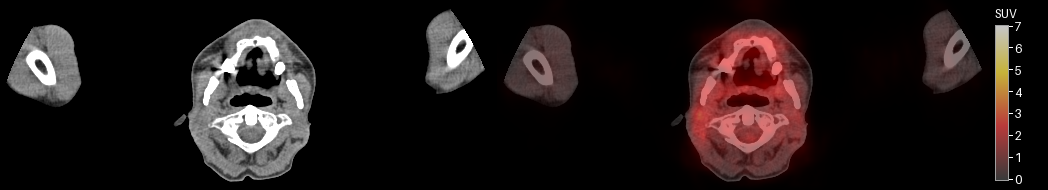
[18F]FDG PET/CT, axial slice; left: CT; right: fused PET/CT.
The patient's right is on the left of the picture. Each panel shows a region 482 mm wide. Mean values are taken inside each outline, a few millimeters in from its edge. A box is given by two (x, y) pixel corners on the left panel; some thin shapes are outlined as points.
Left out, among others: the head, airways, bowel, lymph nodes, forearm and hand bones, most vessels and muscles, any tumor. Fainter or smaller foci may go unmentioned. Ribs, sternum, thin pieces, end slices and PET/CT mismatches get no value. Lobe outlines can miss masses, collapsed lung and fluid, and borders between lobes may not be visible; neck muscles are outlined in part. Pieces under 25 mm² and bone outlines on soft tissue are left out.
Level of the upper cervical spine.
| Structure | Location | Uptake |
|---|---|---|
| left humerus | (447, 31)-(471, 67) | mean SUV 0.3 |
| right humerus | (27, 49)-(55, 85) | mean SUV 0.5 |
| cervical vertebrae (parts of two levels) | outline (247, 106) (273, 115) (283, 113) (291, 123) (280, 126) (265, 145) (246, 151) (230, 142) (227, 133) (212, 123) and (246, 113)-(255, 123) | mean SUV 1.9 |